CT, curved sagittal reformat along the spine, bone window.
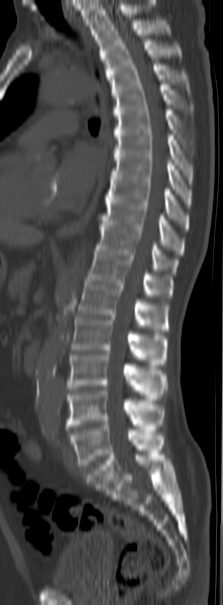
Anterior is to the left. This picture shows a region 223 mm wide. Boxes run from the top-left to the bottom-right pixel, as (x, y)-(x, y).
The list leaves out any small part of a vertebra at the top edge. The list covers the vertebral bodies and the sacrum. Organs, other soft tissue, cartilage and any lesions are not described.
The vertebral bodies shown are:
- C7: (76, 0)-(98, 11) (only partly shown)
- T1: (89, 10)-(108, 30)
- T2: (97, 29)-(120, 50)
- T3: (106, 49)-(130, 69)
- T4: (107, 68)-(139, 84)
- T5: (113, 85)-(146, 109)
- T6: (117, 110)-(149, 129)
- T7: (116, 130)-(152, 154)
- T8: (113, 155)-(152, 179)
- T9: (109, 180)-(149, 199)
- T10: (103, 200)-(146, 224)
- T11: (96, 225)-(139, 254)
- T12: (88, 255)-(129, 284)
- L1: (80, 285)-(120, 319)
- L2: (72, 320)-(112, 354)
- L3: (68, 355)-(108, 389)
- L4: (67, 390)-(108, 429)
- L5: (70, 430)-(112, 464)
- Sacrum and coccyx: (87, 455)-(189, 589)